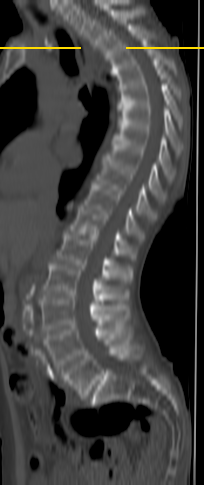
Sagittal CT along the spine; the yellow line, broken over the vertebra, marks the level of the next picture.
The slice is at T3.
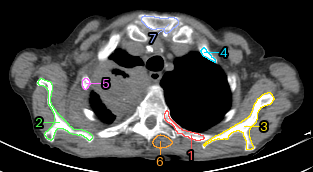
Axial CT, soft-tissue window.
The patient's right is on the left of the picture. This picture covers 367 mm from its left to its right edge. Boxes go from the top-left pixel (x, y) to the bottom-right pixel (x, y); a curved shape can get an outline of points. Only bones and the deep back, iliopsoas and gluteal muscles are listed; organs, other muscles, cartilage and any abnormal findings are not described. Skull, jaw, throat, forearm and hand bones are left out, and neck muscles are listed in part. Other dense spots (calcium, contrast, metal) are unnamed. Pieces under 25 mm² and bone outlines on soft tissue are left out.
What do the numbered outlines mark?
1: left 4th rib
2: right scapula
3: left scapula
4: left 1st rib
5: right 2nd rib
6: left deep back muscles
7: sternum
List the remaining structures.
T3 vertebra: (141, 88) to (166, 112)
Part of T4: (129, 110) to (174, 139)
Left 2nd rib: (228, 77) to (234, 90)
Left 3rd rib: (224, 110) to (233, 122)
Right 1st rib: (99, 36) to (117, 60)
Right 3rd rib: (85, 109) to (93, 120)
Right 4th rib: outline (137, 107) (140, 109) (139, 117) (123, 131) (108, 136) (100, 135) (101, 132) (108, 128) (115, 127) (130, 118)
Left clavicle: (173, 26) to (194, 43)
Right clavicle: (125, 24) to (146, 41)
Right deep back muscles: (121, 134) to (144, 148)